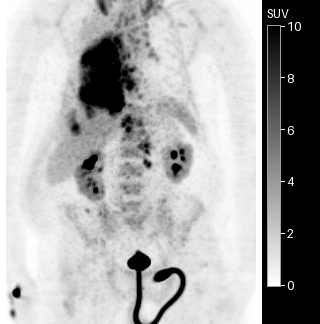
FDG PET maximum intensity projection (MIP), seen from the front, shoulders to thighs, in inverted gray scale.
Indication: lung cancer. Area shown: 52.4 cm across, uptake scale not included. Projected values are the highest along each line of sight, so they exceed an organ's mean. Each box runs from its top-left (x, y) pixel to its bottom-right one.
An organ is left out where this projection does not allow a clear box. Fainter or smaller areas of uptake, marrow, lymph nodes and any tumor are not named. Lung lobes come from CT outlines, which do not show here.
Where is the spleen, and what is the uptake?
At (151, 95) to (198, 138); projected value about SUV 3.1.
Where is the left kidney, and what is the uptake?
At (157, 130) to (194, 185); peak above SUV 10, the top of the scale.
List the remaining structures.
Right kidney: (70, 145) to (107, 203); peak above SUV 10, the top of the scale
Liver: (44, 100) to (151, 188); projected value about SUV 3.3
Focal uptake at the level of the pelvis, 24 cm right of the midline, at (11, 284) to (21, 299): peak above SUV 10, the top of the scale. Increased uptake in the chest, right of the midline covers (74, 10) to (142, 124) (peak above SUV 10, the top of the scale). Focal uptake in the lower neck, right of the midline, at (95, 0) to (117, 17): peak SUV 9.4 in this picture. There is a focus of increased uptake in the right thigh (peak SUV 7.7 in this picture), at (9, 308) to (15, 317). A focus of increased uptake lies in the lower neck, left of the midline, at (139, 0) to (163, 21); peak SUV 7.6 in this picture. A focus of increased uptake lies in the chest, left of the midline, at (144, 41) to (151, 48); peak SUV 6.9 in this picture.
Further increased uptake at (97, 165) to (104, 173) and (123, 161) to (130, 168) (highest among them: peak SUV 8.8 in this picture) lies outside the named organs, though on this projection it may overlap them. There is also increased uptake at (147, 266) to (186, 323), (126, 250) to (151, 323), (130, 131) to (154, 170) and (65, 109) to (82, 137) on this projection (highest among them: peak above SUV 10, the top of the scale).